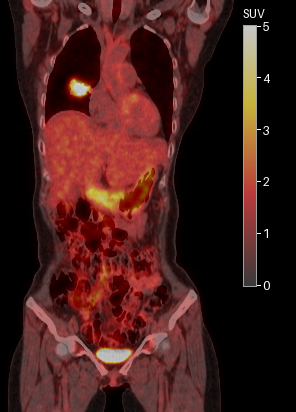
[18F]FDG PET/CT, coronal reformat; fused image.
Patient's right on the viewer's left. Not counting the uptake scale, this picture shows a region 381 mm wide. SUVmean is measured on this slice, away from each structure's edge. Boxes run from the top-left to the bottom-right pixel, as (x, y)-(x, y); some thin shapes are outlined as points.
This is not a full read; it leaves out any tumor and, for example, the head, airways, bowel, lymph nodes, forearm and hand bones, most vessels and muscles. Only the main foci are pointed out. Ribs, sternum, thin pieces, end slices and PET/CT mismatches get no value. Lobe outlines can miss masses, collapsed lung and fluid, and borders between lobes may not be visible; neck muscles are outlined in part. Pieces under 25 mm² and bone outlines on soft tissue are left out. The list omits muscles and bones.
The plane lies in the front part of the trunk.
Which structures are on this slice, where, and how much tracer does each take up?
| Structure | Location | Uptake |
|---|---|---|
| urinary bladder | (96, 350)-(130, 364) | peak over SUV 5, where the scale ends |
| gallbladder | (68, 185)-(81, 201) | - |
| liver | (45, 110)-(165, 211) | SUVmean about 1.8 |
| right lower lobe | (45, 92)-(73, 115) | SUVmean about 0.4 |
| right middle lobe | outline (60, 81) (65, 81) (64, 93) (70, 101) (82, 103) (88, 97) (87, 109) (74, 108) (72, 103) (63, 96) (47, 91) (48, 82) | - |
| left upper lobe | (131, 28)-(172, 139) | SUVmean about 0.4 |
| right upper lobe | (48, 28)-(98, 81) | SUVmean about 0.4 |
| pancreas | (106, 195)-(111, 196) | - |
| stomach | outline (152, 165) (156, 165) (158, 173) (152, 185) (149, 199) (144, 207) (133, 216) (128, 216) (127, 218) (120, 212) (105, 211) (87, 198) (87, 191) (91, 195) (98, 193) (105, 197) (118, 197) (121, 193) (130, 189) (135, 180) | SUVmean about 2.3; in or next to it: peak SUV 4.4 in this picture |
| left thyroid lobe | (119, 0)-(131, 20) | SUVmean about 0.8 |
| right thyroid lobe | (101, 0)-(112, 21) | SUVmean about 0.9 |
| myocardium | outline (131, 92) (139, 92) (147, 97) (158, 109) (159, 128) (156, 134) (149, 138) (134, 134) (125, 121) (121, 103) (129, 102) (129, 94) | SUVmean about 1.8 |
| right atrium | (87, 82)-(113, 121) | SUVmean about 1.1 |
| left ventricle | (131, 101)-(156, 134) and (122, 96)-(128, 102) | SUVmean about 1.5 |
| right ventricle | (101, 103)-(133, 136) | SUVmean about 1.4 |
| aorta | (103, 45)-(130, 100) | SUVmean about 1.4 |
| left external iliac artery | (148, 316)-(152, 321) | - |
| right external iliac artery | (70, 316)-(74, 323) | - |
| left external iliac vein | (145, 322)-(150, 332) | - |
| right external iliac or femoral vein | (72, 322)-(77, 332) | - |
| pulmonary artery | (120, 64)-(135, 85) | SUVmean about 1.2 |
There is a focus of increased uptake in the right lung field (peak over SUV 5, where the scale ends), at (68, 79)-(89, 96).